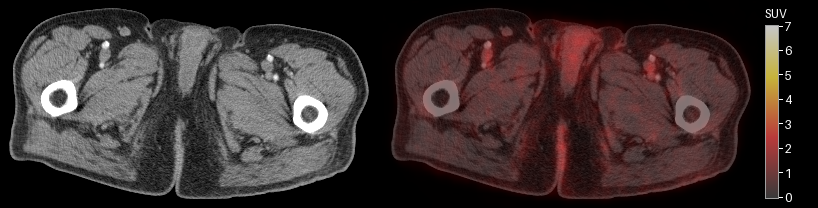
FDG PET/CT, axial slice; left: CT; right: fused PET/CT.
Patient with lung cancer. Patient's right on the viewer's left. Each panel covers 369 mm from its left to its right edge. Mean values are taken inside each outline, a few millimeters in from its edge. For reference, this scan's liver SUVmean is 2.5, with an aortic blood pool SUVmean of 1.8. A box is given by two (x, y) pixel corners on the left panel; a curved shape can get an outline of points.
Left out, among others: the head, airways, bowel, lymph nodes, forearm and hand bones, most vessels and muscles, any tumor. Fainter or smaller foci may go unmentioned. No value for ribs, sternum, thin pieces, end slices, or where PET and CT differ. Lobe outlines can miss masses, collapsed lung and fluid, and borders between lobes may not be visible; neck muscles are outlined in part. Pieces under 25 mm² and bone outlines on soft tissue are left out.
Level of the upper thighs, below the pelvic bones.
Left gluteus maximus (225, 144)-(330, 183): SUVmean 0.6. The right gluteus maximus is at (29, 123)-(131, 176), SUVmean 0.5. The left femur is at (293, 95)-(327, 132), SUVmean 0.5. Right femur, (41, 80)-(76, 116), SUVmean 0.4.